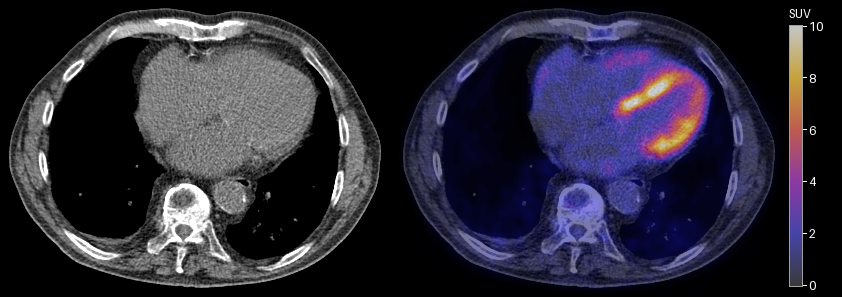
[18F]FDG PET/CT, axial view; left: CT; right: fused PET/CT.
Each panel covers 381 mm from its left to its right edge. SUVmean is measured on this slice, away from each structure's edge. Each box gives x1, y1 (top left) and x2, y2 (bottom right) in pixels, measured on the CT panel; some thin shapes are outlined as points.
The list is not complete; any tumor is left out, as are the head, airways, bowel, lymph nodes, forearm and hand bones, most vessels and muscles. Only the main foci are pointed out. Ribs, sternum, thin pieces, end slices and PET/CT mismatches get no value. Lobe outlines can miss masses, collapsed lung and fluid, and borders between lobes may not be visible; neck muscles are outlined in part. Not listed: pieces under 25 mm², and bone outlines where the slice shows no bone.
Thoracic level.
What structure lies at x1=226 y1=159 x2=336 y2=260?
Left lower lobe, SUVmean 0.8.
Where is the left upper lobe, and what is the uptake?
Outline 314,70 322,77 330,96 337,131 336,160 303,158 287,161 309,140 317,120 321,90; SUVmean 0.6.
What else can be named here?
Left atrium: x1=174 y1=122 x2=249 y2=170; SUVmean 1.6
Vertebrae (parts of two levels): x1=147 y1=182 x2=209 y2=253 and x1=177 y1=247 x2=186 y2=270; SUVmean 1.7
Right deep back muscles: x1=130 y1=250 x2=174 y2=270; SUVmean 0.8
Aorta: x1=214 y1=181 x2=249 y2=213; SUVmean 1.6
Sternum: x1=189 y1=23 x2=226 y2=40
Myocardium: outline 286,67 299,71 310,81 314,93 313,110 310,120 288,149 273,158 260,160 255,158 254,151 273,142 297,116 303,96 300,84 283,76 269,81 253,95 230,104 220,113 218,102 258,74; SUVmean 6.3
Left deep back muscles: x1=186 y1=250 x2=233 y2=275; SUVmean 0.8
Right middle lobe: x1=61 y1=39 x2=146 y2=110; SUVmean 0.3
Left ribs: x1=306 y1=54 x2=333 y2=86 and x1=340 y1=116 x2=348 y2=144 and x1=331 y1=171 x2=342 y2=204 and x1=205 y1=226 x2=229 y2=260 and outline 306,245 308,245 308,249 296,260 274,269 263,269 276,264 286,254 293,253 298,248
Right atrium: x1=140 y1=50 x2=211 y2=141; SUVmean 1.5
Right ribs: x1=63 y1=61 x2=83 y2=81 and x1=43 y1=102 x2=52 y2=124 and x1=40 y1=153 x2=46 y2=180 and outline 66,231 104,253 119,255 112,258 93,257 91,253 78,246 67,235
Right lower lobe: x1=50 y1=101 x2=162 y2=235; SUVmean 0.5
Right ventricle: x1=195 y1=48 x2=286 y2=103; SUVmean 2.3
Left ventricle: x1=220 y1=77 x2=302 y2=150; SUVmean 3.5